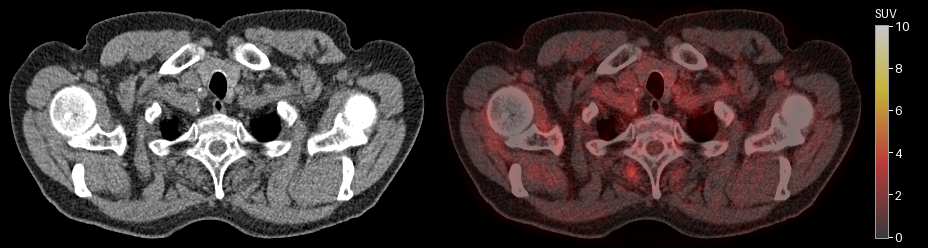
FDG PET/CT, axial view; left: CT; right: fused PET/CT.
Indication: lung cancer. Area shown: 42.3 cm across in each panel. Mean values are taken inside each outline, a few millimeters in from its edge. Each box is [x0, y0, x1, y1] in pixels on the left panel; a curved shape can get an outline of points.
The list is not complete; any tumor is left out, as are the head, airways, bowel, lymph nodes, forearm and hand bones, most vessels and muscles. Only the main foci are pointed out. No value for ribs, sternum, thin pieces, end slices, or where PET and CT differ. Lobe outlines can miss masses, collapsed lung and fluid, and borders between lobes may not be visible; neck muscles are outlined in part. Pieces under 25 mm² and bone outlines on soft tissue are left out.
The slice passes through the thoracic inlet.
Structures:
- Left upper lobe: [255, 116, 277, 139]
- Right upper lobe: [163, 120, 176, 138]
- Left thyroid lobe: [220, 60, 239, 96]; SUVmean 2.0
- Right thyroid lobe: [197, 58, 219, 85]; SUVmean 1.5
- Left deep back muscles: [226, 162, 259, 195]; SUVmean 1.3
- Right deep back muscles: [175, 160, 210, 193]; SUVmean 1.8
- Left clavicle: [235, 44, 269, 69]; SUVmean 0.9
- Right clavicle: [160, 45, 202, 74]; SUVmean 0.8
- Left humerus: [337, 93, 377, 133]; SUVmean 0.6
- Right humerus: [50, 86, 96, 138]; SUVmean 0.6
- Left scapula: outline 337,117 350,129 367,134 364,143 345,150 354,170 350,182 352,195 348,199 338,198 343,178 339,156 333,151 310,153 307,145 311,135 328,131; SUVmean 1.0
- Right scapula: [67, 123, 125, 154] and [72, 163, 90, 196]; SUVmean 1.0
- Vertebrae (parts of two levels): [198, 114, 236, 127] and outline 218,131 236,137 237,144 250,151 250,155 235,158 223,170 220,179 223,195 220,198 215,195 214,177 209,168 200,159 183,153 197,144 201,134; SUVmean 1.3
- Right ribs: [146, 103, 160, 121] and outline 193,125 196,126 195,136 172,142 167,147 167,153 158,155 152,149 151,142 154,140 171,142 186,134
- Left ribs: [277, 102, 296, 124] and [239, 126, 253, 140] and [264, 142, 290, 156]